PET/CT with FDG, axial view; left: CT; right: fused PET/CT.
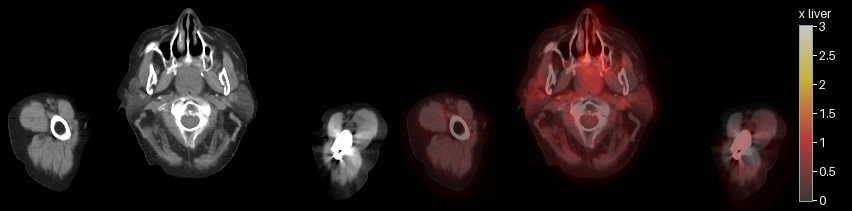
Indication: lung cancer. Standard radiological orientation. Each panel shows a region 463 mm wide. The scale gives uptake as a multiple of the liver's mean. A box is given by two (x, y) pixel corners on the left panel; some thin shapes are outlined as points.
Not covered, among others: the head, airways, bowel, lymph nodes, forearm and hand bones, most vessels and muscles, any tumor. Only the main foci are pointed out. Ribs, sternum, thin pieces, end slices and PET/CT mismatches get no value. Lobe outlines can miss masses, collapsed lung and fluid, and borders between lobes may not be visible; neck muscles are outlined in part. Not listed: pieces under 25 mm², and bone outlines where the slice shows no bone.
Level of the upper cervical spine.
[{"structure": "left humerus", "location": "(332, 129)-(352, 157)", "uptake": "mean uptake 0.5 times the liver's"}, {"structure": "right humerus", "location": "(50, 115)-(69, 139)", "uptake": "mean uptake 0.2 times the liver's"}, {"structure": "cervical vertebrae (parts of two levels)", "location": "(170, 97)-(184, 120) and (197, 101)-(209, 114) and outline (188, 101) (194, 103) (196, 105) (194, 109) (206, 118) (206, 124) (194, 138) (192, 147) (189, 145) (189, 137) (192, 133) (183, 131) (186, 141) (177, 123) (179, 117) (179, 122) (187, 129) (199, 124) (200, 118) (196, 114) (184, 113) (187, 111) (184, 105) and (159, 104)-(166, 109)"}]